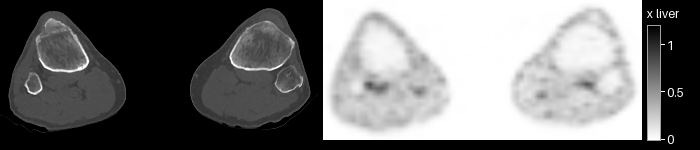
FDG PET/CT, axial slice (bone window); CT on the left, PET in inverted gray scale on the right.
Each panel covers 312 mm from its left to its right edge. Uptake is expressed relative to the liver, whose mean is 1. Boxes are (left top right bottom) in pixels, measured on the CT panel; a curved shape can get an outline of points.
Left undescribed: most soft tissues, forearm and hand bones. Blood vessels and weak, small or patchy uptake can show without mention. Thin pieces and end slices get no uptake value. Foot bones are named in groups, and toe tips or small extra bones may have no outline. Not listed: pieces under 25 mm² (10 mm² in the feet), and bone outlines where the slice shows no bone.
Knee region.
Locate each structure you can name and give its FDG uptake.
Left fibula, (276 67 301 92), mean uptake 0.1 times the liver's. Right fibula, (26 73 42 95), mean uptake 0.1 times the liver's. Left tibia, (230 18 294 71), mean uptake 0.1 times the liver's. Right tibia, (35 18 89 74), mean uptake 0.1 times the liver's.